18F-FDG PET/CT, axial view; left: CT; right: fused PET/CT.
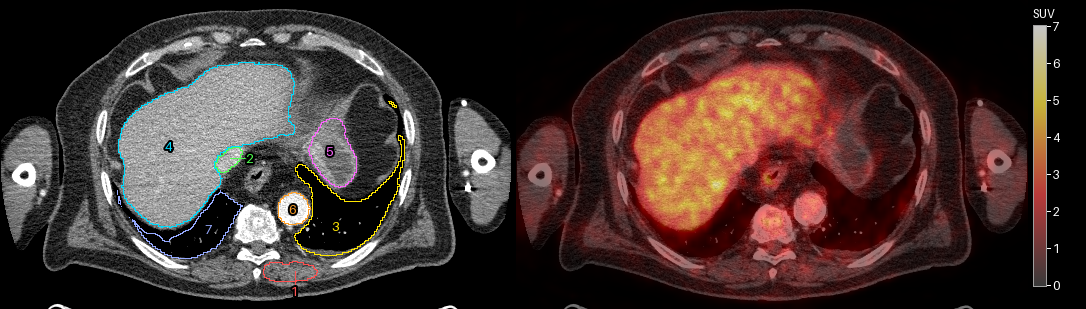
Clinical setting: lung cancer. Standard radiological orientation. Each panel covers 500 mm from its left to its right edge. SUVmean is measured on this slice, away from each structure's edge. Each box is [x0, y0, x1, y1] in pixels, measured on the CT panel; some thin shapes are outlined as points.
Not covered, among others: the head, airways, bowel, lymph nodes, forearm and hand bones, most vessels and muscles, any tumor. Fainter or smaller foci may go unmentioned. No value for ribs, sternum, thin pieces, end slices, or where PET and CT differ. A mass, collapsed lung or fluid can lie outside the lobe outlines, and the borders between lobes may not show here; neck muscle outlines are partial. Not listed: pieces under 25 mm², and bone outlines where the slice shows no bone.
Level of the lung bases and upper abdomen.
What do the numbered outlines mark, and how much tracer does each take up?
1: left deep back muscles, SUVmean 1.1
2: inferior vena cava, SUVmean 2.7
3: left lower lobe, SUVmean 0.9
4: liver, SUVmean 3.6
5: stomach, SUVmean 0.9
6: aorta, SUVmean 2.3
7: right lower lobe, SUVmean 0.9
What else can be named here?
Left upper lobe: [398, 122, 400, 134]
Right deep back muscles: [200, 262, 251, 281]; SUVmean 1.0
Left humerus: [471, 149, 494, 173]; SUVmean 1.0
Right humerus: [13, 163, 35, 186]; SUVmean 0.7
Sternum: [243, 39, 262, 45]
Vertebrae (parts of two levels): [238, 206, 277, 243] and [237, 252, 279, 263] and [254, 269, 259, 277]
Right ribs: [126, 53, 151, 75] and [97, 112, 106, 141] and [101, 172, 111, 204] and outline 132,238 148,245 169,261 185,265 187,268 164,266 141,251
Left ribs: [357, 53, 382, 74] and [405, 110, 413, 143] and [400, 170, 410, 204] and outline 375,241 373,248 354,263 345,266 332,266